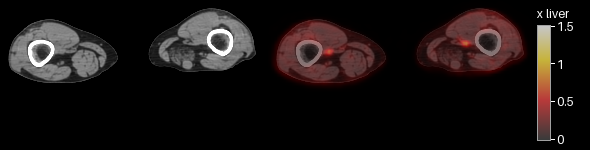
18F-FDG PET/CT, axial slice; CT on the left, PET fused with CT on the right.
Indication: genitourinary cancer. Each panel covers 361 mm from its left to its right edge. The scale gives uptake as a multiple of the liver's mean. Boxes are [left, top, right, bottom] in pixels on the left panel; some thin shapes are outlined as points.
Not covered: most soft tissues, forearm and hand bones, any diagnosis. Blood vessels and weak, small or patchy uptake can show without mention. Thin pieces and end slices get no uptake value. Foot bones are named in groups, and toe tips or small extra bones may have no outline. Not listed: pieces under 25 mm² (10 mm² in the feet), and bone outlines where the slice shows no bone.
Thigh level.
Left femur, [207, 29, 232, 55], mean uptake 0.1 times the liver's. Right femur [28, 39, 54, 66]: mean uptake 0.1 times the liver's.